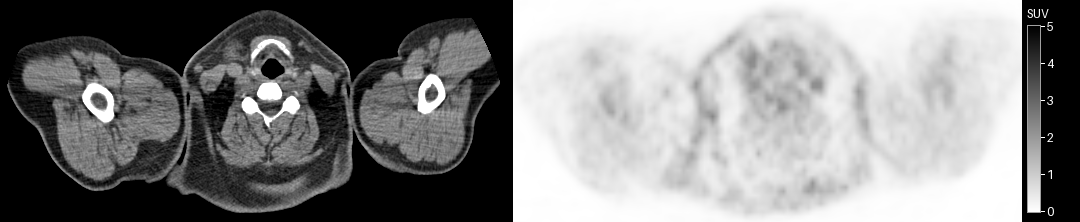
PET/CT with FDG, transverse slice; left: CT; right: PET, darker meaning more uptake.
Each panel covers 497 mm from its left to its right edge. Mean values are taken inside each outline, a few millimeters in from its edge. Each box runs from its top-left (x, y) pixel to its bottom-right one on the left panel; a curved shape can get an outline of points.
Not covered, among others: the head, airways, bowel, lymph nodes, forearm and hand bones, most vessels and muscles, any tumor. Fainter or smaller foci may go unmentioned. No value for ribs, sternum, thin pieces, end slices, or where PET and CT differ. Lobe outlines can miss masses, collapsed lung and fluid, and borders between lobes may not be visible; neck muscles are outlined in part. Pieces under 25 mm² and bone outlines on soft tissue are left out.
The slice passes through the middle of the neck.
On this slice:
- Left humerus: (418, 74) to (444, 114); SUVmean 1.1
- Right humerus: (83, 83) to (114, 122); SUVmean 1.3
- Cervical vertebrae (parts of two levels): (258, 83) to (281, 98) and (284, 96) to (294, 103) and (242, 98) to (255, 106) and outline (293, 99) (297, 101) (298, 108) (292, 112) (284, 109) (272, 119) (269, 125) (260, 112) (247, 112) (242, 108) (247, 104) (252, 104) (257, 106) (264, 115) (272, 118) (278, 114) (284, 104) (288, 104); SUVmean 1.5